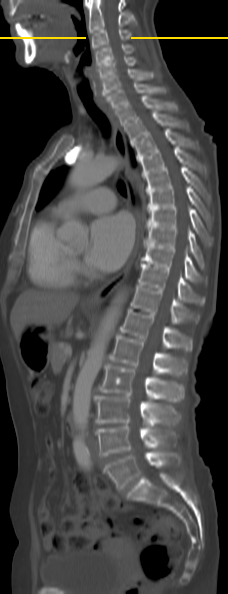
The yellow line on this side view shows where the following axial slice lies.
The line runs through the body of C3.
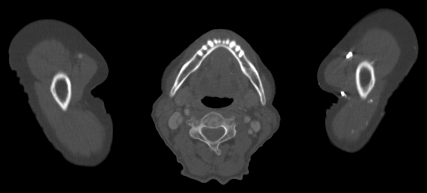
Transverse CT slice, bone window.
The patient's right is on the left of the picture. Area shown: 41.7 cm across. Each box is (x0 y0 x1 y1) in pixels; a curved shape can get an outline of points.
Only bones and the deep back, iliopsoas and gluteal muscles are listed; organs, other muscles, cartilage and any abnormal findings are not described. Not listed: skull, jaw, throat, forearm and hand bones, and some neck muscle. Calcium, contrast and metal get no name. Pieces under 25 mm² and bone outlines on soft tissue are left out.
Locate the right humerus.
At (50 70 71 111).
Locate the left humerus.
At (355 58 375 100).
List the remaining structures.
C3: (186 112 236 154)